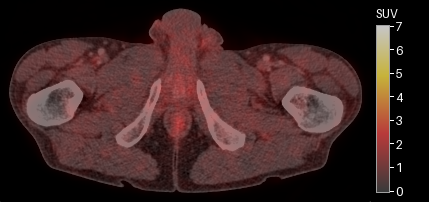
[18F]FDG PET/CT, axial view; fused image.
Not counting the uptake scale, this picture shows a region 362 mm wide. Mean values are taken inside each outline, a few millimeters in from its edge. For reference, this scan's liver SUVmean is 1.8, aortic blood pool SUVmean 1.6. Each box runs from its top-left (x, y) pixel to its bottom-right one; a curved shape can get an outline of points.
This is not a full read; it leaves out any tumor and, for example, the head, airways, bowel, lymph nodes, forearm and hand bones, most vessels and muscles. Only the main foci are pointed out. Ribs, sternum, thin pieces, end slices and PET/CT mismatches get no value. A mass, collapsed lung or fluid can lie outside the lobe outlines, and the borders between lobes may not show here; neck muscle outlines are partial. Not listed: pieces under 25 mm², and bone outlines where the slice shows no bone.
Pelvic level.
| Structure | Location | Uptake |
|---|---|---|
| left gluteus maximus | (193, 137) to (314, 182) | SUVmean 0.7 |
| right gluteus maximus | (50, 131) to (155, 176) | SUVmean 0.7 |
| left iliopsoas | (273, 66) to (300, 87) | SUVmean 0.9 |
| right iliopsoas | (70, 63) to (93, 82) | SUVmean 0.9 |
| left inferior pubic (ischiopubic) ramus and ischium | outline (198, 80) (203, 83) (213, 112) (244, 134) (243, 144) (237, 149) (222, 149) (214, 141) (196, 90) | SUVmean 0.9 |
| right inferior pubic (ischiopubic) ramus and ischium | outline (159, 79) (160, 92) (146, 130) (132, 146) (122, 146) (116, 141) (116, 136) (138, 118) (151, 86) | SUVmean 0.8 |
| left femur | (282, 86) to (342, 132) | SUVmean 0.5 |
| right femur | (26, 80) to (82, 126) | SUVmean 0.4 |